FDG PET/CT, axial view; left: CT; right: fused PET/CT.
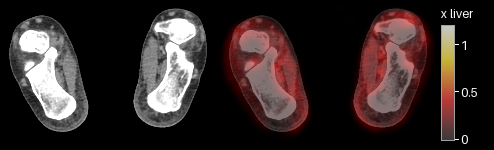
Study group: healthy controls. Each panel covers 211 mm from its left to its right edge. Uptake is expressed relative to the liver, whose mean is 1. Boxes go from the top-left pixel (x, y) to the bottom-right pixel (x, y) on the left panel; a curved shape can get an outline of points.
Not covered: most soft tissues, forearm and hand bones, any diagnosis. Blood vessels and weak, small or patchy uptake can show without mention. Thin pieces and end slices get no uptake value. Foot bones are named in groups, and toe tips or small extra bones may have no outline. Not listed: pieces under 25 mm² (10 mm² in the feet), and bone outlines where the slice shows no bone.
Ankle or foot level.
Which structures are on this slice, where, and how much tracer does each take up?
Outlined structures:
Left tarsal bones: (148, 18) to (195, 112); mean uptake 0.1 times the liver's
Right tarsal bones: (20, 30) to (75, 119); mean uptake 0.1 times the liver's